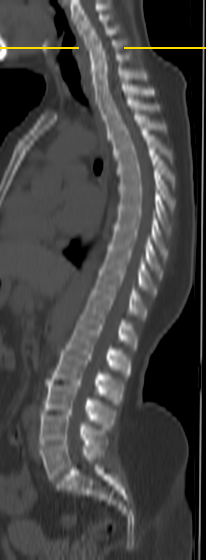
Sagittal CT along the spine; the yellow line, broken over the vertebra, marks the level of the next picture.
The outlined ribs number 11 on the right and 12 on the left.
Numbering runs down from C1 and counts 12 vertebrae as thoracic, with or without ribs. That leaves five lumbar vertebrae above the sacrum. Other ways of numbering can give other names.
The slice is at C5.
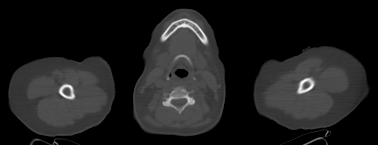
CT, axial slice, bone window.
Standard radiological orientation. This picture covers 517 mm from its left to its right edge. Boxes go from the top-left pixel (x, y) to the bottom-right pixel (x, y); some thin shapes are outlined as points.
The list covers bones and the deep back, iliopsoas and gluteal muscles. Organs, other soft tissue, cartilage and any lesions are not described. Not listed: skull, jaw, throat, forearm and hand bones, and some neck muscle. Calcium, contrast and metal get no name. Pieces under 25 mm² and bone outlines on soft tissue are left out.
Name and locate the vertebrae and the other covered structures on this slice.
Structures:
C5 vertebra: (162, 89) to (194, 113)
Left humerus: (297, 77) to (315, 93)
Right humerus: (58, 83) to (74, 99)
Left deep back muscles (part): (184, 109) to (193, 118)
Right deep back muscles (part): (161, 112) to (171, 119)